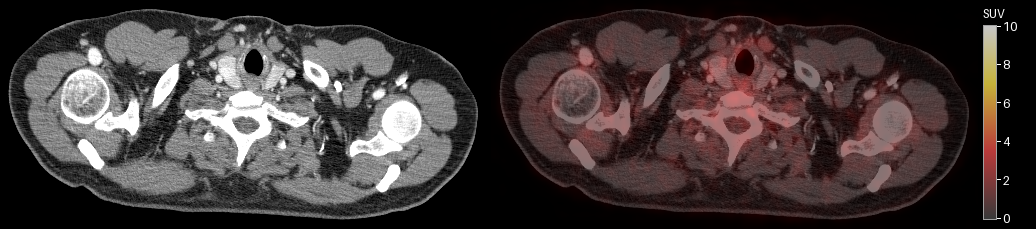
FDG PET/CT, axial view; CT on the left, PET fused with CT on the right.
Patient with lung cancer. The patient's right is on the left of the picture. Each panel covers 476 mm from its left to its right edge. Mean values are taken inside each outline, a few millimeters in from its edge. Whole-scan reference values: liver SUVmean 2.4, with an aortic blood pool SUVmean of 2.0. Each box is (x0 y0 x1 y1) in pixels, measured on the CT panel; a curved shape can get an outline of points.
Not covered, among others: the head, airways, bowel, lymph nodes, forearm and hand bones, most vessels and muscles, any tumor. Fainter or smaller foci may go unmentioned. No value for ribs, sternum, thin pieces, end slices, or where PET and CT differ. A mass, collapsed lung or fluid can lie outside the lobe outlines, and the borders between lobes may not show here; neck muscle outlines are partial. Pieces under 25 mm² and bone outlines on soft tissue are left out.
Level of the thoracic inlet.
On this slice:
- Left thyroid lobe: (264 65 284 89); SUVmean 1.1, below the liver
- Right thyroid lobe: (218 55 239 86); SUVmean 1.5, below the liver
- Left deep back muscles: (249 138 280 173); SUVmean 0.8
- Right deep back muscles: (206 134 235 167); SUVmean 1.1
- Left clavicle: (302 60 328 87); SUVmean 0.5
- Right clavicle: (153 63 180 106); SUVmean 0.7
- Left humerus: (380 100 420 144); SUVmean 0.7
- Right humerus: (61 70 109 124); SUVmean 0.6
- Left scapula: (350 130 403 156) and (377 164 399 191); SUVmean 1.0
- Right scapula: (92 102 138 134) and (78 140 103 169); SUVmean 1.1
- Vertebrae (parts of three levels): (230 91 262 105) and outline 230,108 248,113 262,109 272,125 269,133 250,143 239,165 236,165 239,153 236,140 224,128 211,125 205,118 224,117 and (205 134 210 139); SUVmean 1.8
- Right rib: (186 108 214 119)
- Left rib: (271 109 308 126)